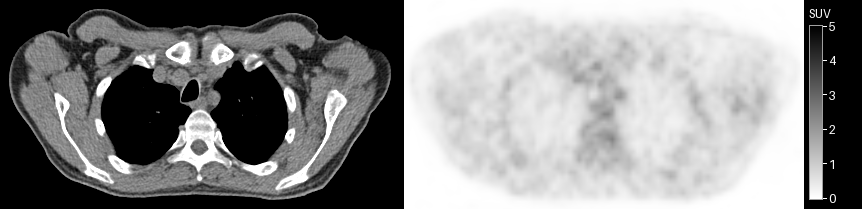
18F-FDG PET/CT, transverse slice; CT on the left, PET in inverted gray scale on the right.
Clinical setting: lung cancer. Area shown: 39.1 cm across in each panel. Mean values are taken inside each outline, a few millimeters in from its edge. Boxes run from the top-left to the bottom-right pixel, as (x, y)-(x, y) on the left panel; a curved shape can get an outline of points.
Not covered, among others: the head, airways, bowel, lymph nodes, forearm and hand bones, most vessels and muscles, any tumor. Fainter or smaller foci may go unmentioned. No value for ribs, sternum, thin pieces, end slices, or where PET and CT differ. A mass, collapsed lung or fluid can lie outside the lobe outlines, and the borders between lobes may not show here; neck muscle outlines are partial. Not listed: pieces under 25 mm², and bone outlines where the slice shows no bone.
The slice passes through the chest.
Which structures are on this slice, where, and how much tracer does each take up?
Anatomy and uptake:
Left lower lobe: (228, 146)-(267, 162)
Left upper lobe: (212, 62)-(287, 156); SUVmean 0.5
Right upper lobe: (103, 66)-(190, 164); SUVmean 0.6
Left deep back muscles: (203, 163)-(230, 182); SUVmean 0.9
Right deep back muscles: (163, 162)-(194, 182); SUVmean 0.8
Left clavicle: (209, 43)-(233, 63); SUVmean 1.2
Right clavicle: (166, 42)-(191, 63); SUVmean 1.2
Left scapula: outline (332, 90) (342, 94) (346, 101) (308, 168) (307, 177) (278, 188) (279, 182) (302, 168) (320, 146) (326, 131) (324, 107); SUVmean 1.3
Right scapula: outline (56, 93) (68, 102) (64, 125) (69, 136) (91, 164) (108, 173) (110, 182) (85, 171) (84, 162) (62, 129) (55, 103); SUVmean 0.9
Sternum: (205, 37)-(213, 44)
Vertebrae (parts of two levels): (186, 110)-(214, 127) and outline (186, 130) (213, 131) (213, 145) (230, 160) (230, 166) (209, 159) (198, 170) (185, 159) (169, 162) (169, 157) (179, 153) (188, 142); SUVmean 1.6
Right ribs: (134, 56)-(153, 67) and (97, 79)-(110, 95) and (97, 120)-(103, 135) and (172, 132)-(184, 148) and (109, 156)-(131, 173)
Left ribs: (244, 59)-(262, 68) and (285, 88)-(294, 110) and (285, 130)-(293, 142) and (215, 132)-(227, 151) and (241, 162)-(276, 175)